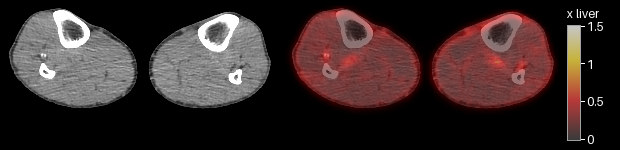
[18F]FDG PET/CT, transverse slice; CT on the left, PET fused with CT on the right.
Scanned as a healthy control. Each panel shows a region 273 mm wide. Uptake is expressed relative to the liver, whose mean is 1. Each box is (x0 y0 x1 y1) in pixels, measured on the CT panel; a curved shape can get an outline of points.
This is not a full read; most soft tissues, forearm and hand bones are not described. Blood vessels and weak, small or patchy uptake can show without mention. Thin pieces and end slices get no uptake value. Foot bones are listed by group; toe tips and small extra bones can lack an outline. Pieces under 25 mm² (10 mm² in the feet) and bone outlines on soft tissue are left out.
The slice passes through the lower legs.
[{"structure": "left fibula", "location": "(229 69 241 84)"}, {"structure": "right fibula", "location": "(39 63 54 78)"}, {"structure": "left tibia", "location": "(198 14 238 52)", "uptake": "mean uptake 0.1 times the liver's"}, {"structure": "right tibia", "location": "(53 10 89 48)", "uptake": "mean uptake 0.1 times the liver's"}]